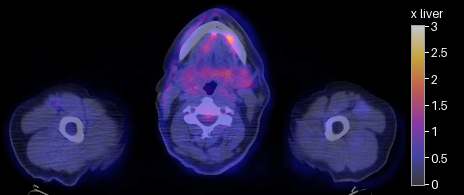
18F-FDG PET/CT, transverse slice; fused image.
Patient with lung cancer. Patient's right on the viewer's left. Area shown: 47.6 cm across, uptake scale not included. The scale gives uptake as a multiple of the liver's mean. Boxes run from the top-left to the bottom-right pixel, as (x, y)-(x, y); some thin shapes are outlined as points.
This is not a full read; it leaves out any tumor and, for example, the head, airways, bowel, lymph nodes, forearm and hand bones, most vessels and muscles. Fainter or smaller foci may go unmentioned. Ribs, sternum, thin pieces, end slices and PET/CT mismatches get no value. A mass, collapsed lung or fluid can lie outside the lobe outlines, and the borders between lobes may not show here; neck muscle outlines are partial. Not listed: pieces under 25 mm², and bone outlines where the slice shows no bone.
Level of the middle cervical spine.
| Structure | Location | Uptake |
|---|---|---|
| left humerus | (326, 115)-(349, 139) | mean uptake 0.3 times the liver's |
| right humerus | (59, 116)-(82, 141) | mean uptake 0.4 times the liver's |
| cervical vertebra | (195, 99)-(219, 114) and (183, 106)-(191, 111) and (224, 107)-(232, 112) and outline (186, 115) (193, 115) (206, 127) (214, 124) (221, 116) (228, 116) (230, 122) (229, 124) (217, 123) (208, 136) (202, 137) (203, 129) (196, 123) (187, 122) (184, 119) | mean uptake 0.8 times the liver's |
A focus of increased uptake lies at the level of the middle of the neck, over 4 cm in front of the spine, at (226, 34)-(233, 43); peak uptake 2.0 times the liver's mean. A focus of increased uptake lies at the level of the middle of the neck, over 4 cm in front of the spine, near the midline, at (211, 33)-(215, 38); peak uptake 1.5 times the liver's mean. A focus of increased uptake lies at the level of the middle of the neck, left of the midline, in front of the spine, at (217, 71)-(230, 77); peak uptake 1.5 times the liver's mean.